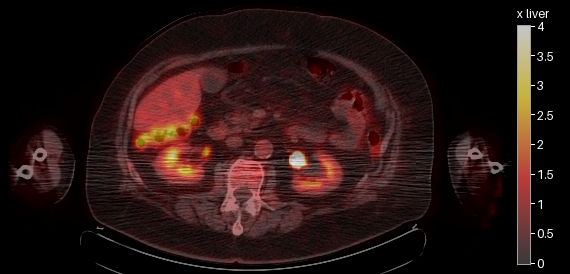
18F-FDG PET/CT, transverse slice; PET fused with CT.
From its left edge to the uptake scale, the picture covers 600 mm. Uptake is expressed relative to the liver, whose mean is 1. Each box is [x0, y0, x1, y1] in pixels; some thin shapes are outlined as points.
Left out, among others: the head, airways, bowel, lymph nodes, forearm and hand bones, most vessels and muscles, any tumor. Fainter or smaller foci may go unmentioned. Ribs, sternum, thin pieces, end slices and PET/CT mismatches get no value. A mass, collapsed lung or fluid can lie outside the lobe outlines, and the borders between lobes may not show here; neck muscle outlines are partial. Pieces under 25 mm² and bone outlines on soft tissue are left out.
Abdominal level.
Outlined structures:
Gallbladder: [200, 68, 226, 92]; about 0.4 x liver
Left kidney: [292, 151, 342, 195]; about 1.6 x liver
Right kidney: [154, 143, 202, 183]; about 1.9 x liver
Liver: [133, 68, 204, 131]; here 1.1 times the whole liver's mean
Pancreas: [225, 109, 258, 132]; about 0.5 x liver
Aorta: [255, 139, 272, 155]; about 0.9 x liver
IVC: [225, 135, 242, 146]
Left paraspinal muscles: [245, 208, 297, 236]; about 0.4 x liver
Right paraspinal muscles: [179, 203, 231, 230]; about 0.4 x liver
Left psoas muscle: [265, 178, 274, 198]
Right psoas muscle: [214, 169, 223, 194]
Vertebrae (parts of two levels): [221, 159, 268, 214] and [228, 203, 237, 211] and [246, 206, 251, 211] and [233, 215, 242, 234]; about 1.1 x liver
Increased uptake in or close to the left kidney lies at [289, 151, 306, 168], [303, 183, 319, 185] and [325, 163, 331, 175]; highest among them: peak above the display maximum of 4 x liver. On PET there is increased uptake at [164, 148, 178, 168] and [177, 166, 193, 175], in or next to the right kidney (brightest of these: up to 3.8 x liver).
There is increased uptake at [136, 124, 178, 146], [181, 114, 197, 131] and [202, 147, 209, 156] (highest among them: up to 3.3 x liver).